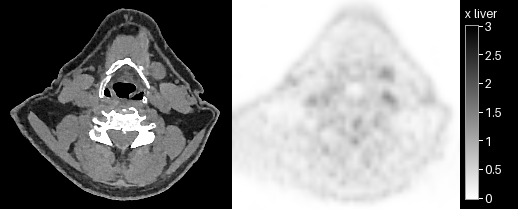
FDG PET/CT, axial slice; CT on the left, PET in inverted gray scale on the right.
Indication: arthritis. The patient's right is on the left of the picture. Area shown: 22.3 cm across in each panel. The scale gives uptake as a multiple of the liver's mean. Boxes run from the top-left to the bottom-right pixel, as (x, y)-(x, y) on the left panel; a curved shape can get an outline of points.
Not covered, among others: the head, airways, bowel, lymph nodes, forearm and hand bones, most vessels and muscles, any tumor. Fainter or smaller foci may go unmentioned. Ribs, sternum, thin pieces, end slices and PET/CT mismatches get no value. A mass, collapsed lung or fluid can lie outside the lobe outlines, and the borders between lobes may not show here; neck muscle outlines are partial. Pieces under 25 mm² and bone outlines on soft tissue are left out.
The slice passes through the middle of the neck.
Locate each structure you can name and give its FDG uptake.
The left deep back muscles (part) are at (129, 151)-(157, 179), mean uptake 0.5 times the liver's. The right deep back muscles (part) are at (82, 152)-(108, 173). Cervical vertebrae (parts of two levels) (99, 111)-(149, 135) and (91, 119)-(101, 124) and (145, 123)-(155, 128) and (90, 126)-(106, 139) and (134, 136)-(155, 145) and (100, 137)-(107, 142): mean uptake 0.7 times the liver's.